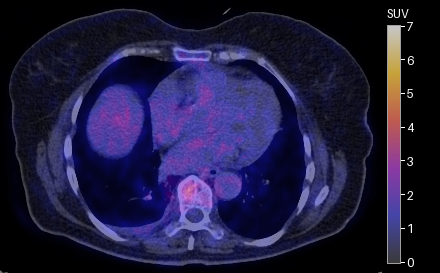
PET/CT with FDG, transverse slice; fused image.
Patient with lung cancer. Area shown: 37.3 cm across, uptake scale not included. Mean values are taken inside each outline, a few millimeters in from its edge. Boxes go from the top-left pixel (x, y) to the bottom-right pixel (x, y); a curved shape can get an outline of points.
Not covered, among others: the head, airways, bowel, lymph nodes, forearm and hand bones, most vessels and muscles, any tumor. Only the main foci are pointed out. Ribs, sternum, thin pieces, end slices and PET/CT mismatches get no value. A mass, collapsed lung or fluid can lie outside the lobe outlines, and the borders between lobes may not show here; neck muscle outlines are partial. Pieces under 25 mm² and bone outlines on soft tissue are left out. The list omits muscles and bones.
Level of the lung bases and upper abdomen.
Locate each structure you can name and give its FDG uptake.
Structures:
Liver: (89, 87) to (140, 152); mean SUV 2.1
Lower lobe of the left lung: (219, 155) to (304, 236); mean SUV 0.6
Lower lobe of the right lung: (73, 81) to (167, 225) and (170, 177) to (177, 185); mean SUV 0.6
Middle lobe of the right lung: (98, 57) to (180, 95); mean SUV 0.4
Upper lobe of the left lung: outline (241, 60) (263, 67) (288, 93) (302, 138) (303, 157) (289, 154) (259, 159) (283, 128) (283, 106) (275, 86) (251, 66) (236, 62); mean SUV 0.7
Heart muscle: outline (252, 80) (265, 83) (274, 93) (278, 125) (265, 148) (255, 156) (241, 157) (238, 149) (254, 143) (266, 128) (266, 101) (260, 92) (246, 88) (232, 98) (223, 114) (213, 112) (212, 106) (230, 87); mean SUV 1.2
Left atrium: (167, 132) to (234, 169); mean SUV 1.7
Right atrium: (150, 97) to (177, 145); mean SUV 1.8
Left ventricle: (209, 89) to (266, 148); mean SUV 1.3
Right ventricle: (167, 70) to (238, 108); mean SUV 1.5
Aorta: (213, 172) to (241, 200) and (176, 113) to (195, 131); mean SUV 1.7